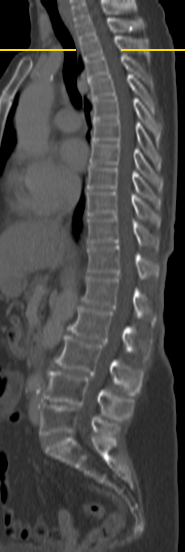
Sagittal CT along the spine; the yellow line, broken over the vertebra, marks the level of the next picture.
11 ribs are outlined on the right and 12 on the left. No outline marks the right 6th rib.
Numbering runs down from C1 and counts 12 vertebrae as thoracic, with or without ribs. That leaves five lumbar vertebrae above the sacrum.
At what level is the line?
Level: T3.
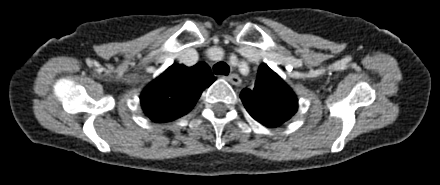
CT, axial slice, soft-tissue window.
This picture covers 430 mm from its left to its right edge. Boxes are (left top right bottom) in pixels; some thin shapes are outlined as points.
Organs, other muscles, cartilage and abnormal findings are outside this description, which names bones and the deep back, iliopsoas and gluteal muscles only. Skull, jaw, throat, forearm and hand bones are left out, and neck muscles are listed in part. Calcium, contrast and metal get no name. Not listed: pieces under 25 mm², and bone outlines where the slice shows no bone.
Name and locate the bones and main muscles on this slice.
Structures:
- T3 vertebra: (205 79 235 103) and outline 204,112 212,113 218,119 227,115 235,115 221,129 220,142 223,145 220,148 216,146 215,127 202,114
- Part of T4: (239 124 249 131) and (227 110 235 114)
- Left 1st rib: (265 61 284 78)
- Left 2nd rib: (299 98 309 112)
- Left 3rd rib: (285 121 301 132)
- Left 4th rib: (243 111 268 133)
- Right 1st rib: (153 59 172 77)
- Right 2nd rib: (128 96 138 109)
- Right 3rd rib: (134 118 149 128)
- Left clavicle: (237 24 273 48)
- Right clavicle: (165 22 203 50)
- Right humerus: (55 80 84 110)
- Left scapula: (331 84 374 151)
- Right scapula: outline 85,91 96,101 103,98 113,101 113,107 94,120 97,134 109,147 107,151 100,150 85,133 86,115 67,111
- Left deep back muscles: (224 124 250 145)
- Right deep back muscles: (185 123 214 145)